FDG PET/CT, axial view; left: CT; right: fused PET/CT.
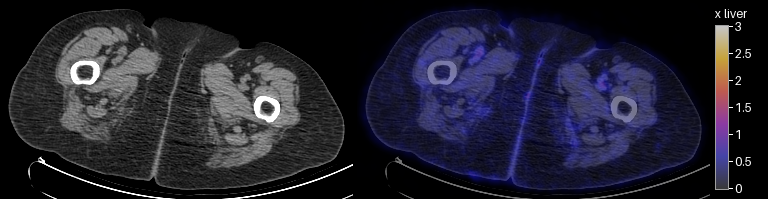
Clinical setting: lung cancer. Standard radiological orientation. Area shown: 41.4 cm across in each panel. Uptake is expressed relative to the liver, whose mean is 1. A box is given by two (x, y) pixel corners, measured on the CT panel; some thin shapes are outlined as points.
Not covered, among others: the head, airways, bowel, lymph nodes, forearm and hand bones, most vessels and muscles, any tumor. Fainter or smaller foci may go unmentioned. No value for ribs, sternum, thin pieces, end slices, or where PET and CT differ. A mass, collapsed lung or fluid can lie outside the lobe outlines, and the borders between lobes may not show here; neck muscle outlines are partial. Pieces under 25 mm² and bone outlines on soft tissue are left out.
Upper thighs.
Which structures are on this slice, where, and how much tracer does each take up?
The left gluteus maximus is at (212, 131)-(274, 166), mean uptake 0.3 times the liver's. Right gluteus maximus, (63, 96)-(106, 139), mean uptake 0.3 times the liver's. The left femur is at (254, 96)-(279, 121), mean uptake 0.2 times the liver's. The right femur is at (71, 60)-(99, 84), mean uptake 0.3 times the liver's.